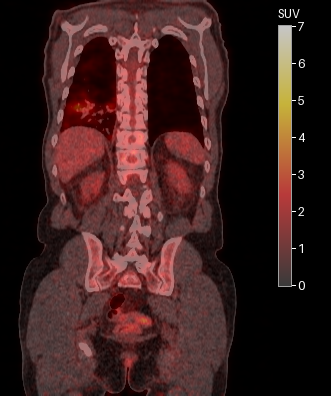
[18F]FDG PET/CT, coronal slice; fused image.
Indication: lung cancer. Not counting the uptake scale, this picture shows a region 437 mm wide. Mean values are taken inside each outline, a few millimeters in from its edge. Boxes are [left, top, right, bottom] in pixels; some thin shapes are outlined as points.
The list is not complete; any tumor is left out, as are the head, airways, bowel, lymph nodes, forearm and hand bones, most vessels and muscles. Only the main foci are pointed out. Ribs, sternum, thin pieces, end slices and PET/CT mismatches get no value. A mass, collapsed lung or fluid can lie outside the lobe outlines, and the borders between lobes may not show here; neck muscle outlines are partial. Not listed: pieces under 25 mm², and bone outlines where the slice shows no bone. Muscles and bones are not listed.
The plane lies in the back part of the trunk.
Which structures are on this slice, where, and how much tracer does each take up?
| Structure | Location | Uptake |
|---|---|---|
| left kidney | [167, 163, 190, 192] | SUVmean about 1.9, similar to the liver |
| right kidney | [81, 169, 103, 196] | SUVmean about 1.7, similar to the liver |
| liver | [56, 128, 103, 181] | SUVmean about 1.8 |
| left lower lobe | [147, 38, 202, 144] | SUVmean about 0.5, well below the liver |
| right lower lobe | [70, 60, 114, 97] and [95, 116, 113, 138] | SUVmean about 0.7, well below the liver |
| right upper lobe | [76, 38, 113, 70] | SUVmean about 0.8, below the liver |
| spleen | [166, 131, 203, 162] | SUVmean about 1.7, similar to the liver |